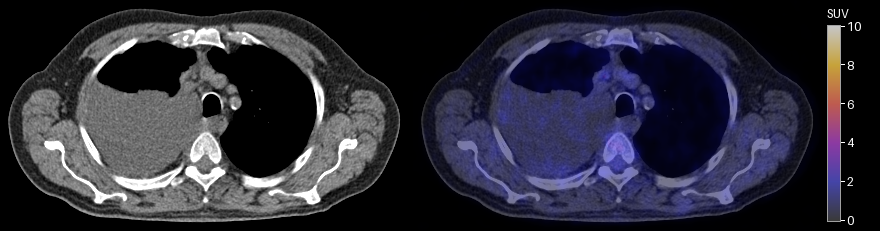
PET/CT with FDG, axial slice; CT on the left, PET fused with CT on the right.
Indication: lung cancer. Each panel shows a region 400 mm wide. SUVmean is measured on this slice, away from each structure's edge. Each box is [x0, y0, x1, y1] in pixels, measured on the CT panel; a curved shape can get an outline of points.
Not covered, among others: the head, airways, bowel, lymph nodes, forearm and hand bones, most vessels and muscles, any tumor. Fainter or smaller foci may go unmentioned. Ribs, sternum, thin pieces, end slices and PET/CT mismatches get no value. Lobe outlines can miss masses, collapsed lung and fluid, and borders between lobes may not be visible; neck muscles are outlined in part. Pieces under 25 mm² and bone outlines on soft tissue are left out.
Chest.
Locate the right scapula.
Outline 46,141 58,141 62,144 64,162 77,176 103,193 123,193 125,198 111,196 100,202 95,201 93,190 65,168 61,152 47,148.
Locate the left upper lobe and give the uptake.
At [208, 46, 315, 159]; SUVmean about 0.5.
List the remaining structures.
Right deep back muscles: [165, 180, 199, 204]; SUVmean about 0.8
Left lower lobe: [225, 148, 290, 176]; SUVmean about 0.4
Right upper lobe: [99, 42, 193, 93]; SUVmean about 0.6
Left ribs: [246, 34, 262, 44] and [313, 80, 322, 121] and [293, 148, 310, 172] and [243, 177, 281, 186]
Vertebrae (parts of two levels): [191, 133, 222, 162] and [186, 167, 226, 189] and [171, 177, 181, 184]; SUVmean about 2.0
Left deep back muscles: [211, 179, 242, 202]; SUVmean about 0.9
Sternum: [186, 29, 223, 47]
Left scapula: outline 344,139 355,139 356,145 343,150 337,167 319,180 316,185 318,201 310,203 302,196 270,193 273,189 286,193 309,190 324,172 336,164 339,145; SUVmean about 1.1
Right ribs: [92, 38, 136, 75] and [82, 128, 102, 166] and outline 185,158 186,163 182,169 165,186 132,189 115,179 156,179 179,167